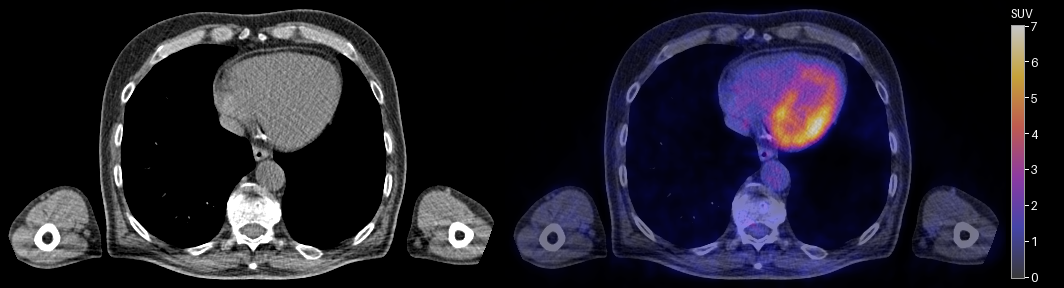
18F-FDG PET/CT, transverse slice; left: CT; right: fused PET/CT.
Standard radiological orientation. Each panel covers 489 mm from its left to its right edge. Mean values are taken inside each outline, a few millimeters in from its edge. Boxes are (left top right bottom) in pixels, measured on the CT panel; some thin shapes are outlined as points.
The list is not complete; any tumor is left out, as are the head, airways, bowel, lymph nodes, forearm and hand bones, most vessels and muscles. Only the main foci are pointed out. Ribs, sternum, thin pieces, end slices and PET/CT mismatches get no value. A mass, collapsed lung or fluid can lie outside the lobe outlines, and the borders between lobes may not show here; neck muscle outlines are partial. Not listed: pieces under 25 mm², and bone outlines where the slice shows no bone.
Chest.
The left lower lobe is at (274 107 384 246), SUVmean about 0.3. Right lower lobe (122 107 253 246): SUVmean about 0.4. Right middle lobe, (125 44 235 120), SUVmean about 0.3. Left upper lobe, (333 56 378 125), SUVmean about 0.4. Myocardium, outline 319,59 337,67 343,79 343,97 337,114 329,126 307,145 298,148 277,145 262,125 262,112 297,72, SUVmean about 4.0. Right atrium (213 79 258 129): SUVmean about 1.6. Left ventricle (271 67 335 137): SUVmean about 3.8. Right ventricle, (233 52 318 114), SUVmean about 1.8. The aorta is at (256 159 286 191), SUVmean about 1.7. Inferior vena cava: (219 116 243 134). The left deep back muscles are at (259 247 304 268), SUVmean about 0.9. The right deep back muscles are at (199 249 247 266), SUVmean about 0.8. Left humerus, (449 222 473 248), SUVmean about 0.3. Right humerus (35 223 59 251): SUVmean about 0.4. Vertebrae (parts of two levels) (222 193 283 249) and (250 264 255 268): SUVmean about 1.4. Right ribs at (122 83 133 102) and (116 126 123 145) and (114 166 121 186) and (130 216 150 242) and (188 243 212 254). The left ribs are at (371 83 383 103) and (384 133 390 152) and (384 175 390 195) and (353 224 372 245) and (296 244 321 259).